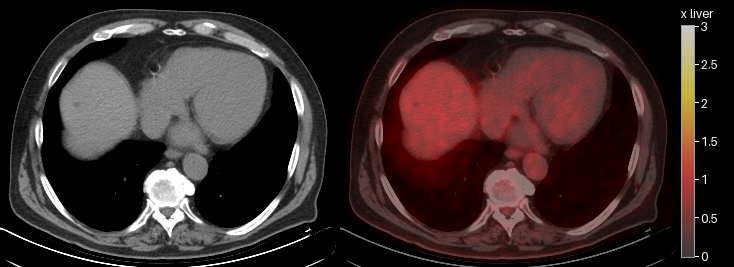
18F-FDG PET/CT, axial slice; CT on the left, PET fused with CT on the right.
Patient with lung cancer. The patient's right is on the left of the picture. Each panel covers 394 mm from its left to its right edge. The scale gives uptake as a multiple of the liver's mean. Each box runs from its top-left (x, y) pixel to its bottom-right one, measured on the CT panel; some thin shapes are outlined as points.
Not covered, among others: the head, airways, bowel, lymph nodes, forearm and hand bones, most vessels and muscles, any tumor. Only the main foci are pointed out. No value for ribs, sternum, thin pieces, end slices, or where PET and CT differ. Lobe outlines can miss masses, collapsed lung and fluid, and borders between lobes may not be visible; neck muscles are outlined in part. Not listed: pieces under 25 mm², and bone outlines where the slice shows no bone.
Lower chest and upper abdomen.
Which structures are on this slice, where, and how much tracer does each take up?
| Structure | Location | Uptake |
|---|---|---|
| liver | (60, 63) to (135, 147) | here 0.9 times the whole liver's mean |
| lower lobe of the left lung | (195, 99) to (296, 226) | about 0.2 x liver |
| lower lobe of the right lung | (42, 85) to (163, 230) | about 0.3 x liver |
| middle lobe of the right lung | outline (109, 39) (121, 39) (122, 42) (112, 50) (83, 62) (61, 85) (54, 84) (68, 63) (83, 48) | - |
| upper lobe of the left lung | (272, 68) to (292, 105) | - |
| heart muscle | outline (240, 56) (252, 57) (263, 66) (267, 77) (266, 97) (259, 116) (243, 135) (231, 142) (219, 143) (212, 140) (207, 133) (227, 130) (249, 112) (260, 86) (257, 68) (250, 63) (233, 67) (202, 100) (196, 116) (191, 110) (192, 96) (213, 72) | about 0.4 x liver |
| left atrium | (174, 125) to (199, 142) | - |
| right atrium | (138, 75) to (183, 129) | about 0.6 x liver |
| left ventricle | (196, 64) to (259, 132) | about 0.6 x liver |
| right ventricle | (163, 47) to (240, 96) | about 0.5 x liver |
| aorta | (183, 153) to (208, 180) | about 0.7 x liver |
| IVC | (141, 122) to (167, 138) | - |
| left paraspinal muscles | (173, 224) to (210, 244) | about 0.3 x liver |
| right paraspinal muscles | (128, 225) to (164, 244) | about 0.3 x liver |
| sternum | (172, 30) to (182, 34) | - |
| vertebrae (parts of two levels) | (148, 173) to (185, 217) and (171, 210) to (182, 217) and (157, 216) to (183, 235) | - |
| right ribs | (49, 63) to (65, 85) and (36, 122) to (42, 146) and outline (42, 177) (45, 178) (58, 202) (72, 221) (53, 203) (44, 188) and outline (148, 201) (151, 205) (151, 212) (144, 223) (134, 230) (125, 231) (139, 218) (146, 208) | - |
| left ribs | (291, 85) to (302, 115) and (288, 145) to (298, 176) and outline (274, 200) (277, 200) (277, 202) (272, 210) (254, 227) (241, 234) (227, 234) (227, 232) (241, 228) (253, 221) and (182, 200) to (203, 224) | - |